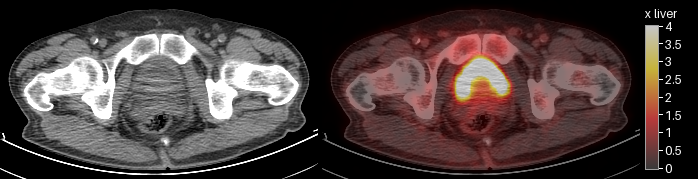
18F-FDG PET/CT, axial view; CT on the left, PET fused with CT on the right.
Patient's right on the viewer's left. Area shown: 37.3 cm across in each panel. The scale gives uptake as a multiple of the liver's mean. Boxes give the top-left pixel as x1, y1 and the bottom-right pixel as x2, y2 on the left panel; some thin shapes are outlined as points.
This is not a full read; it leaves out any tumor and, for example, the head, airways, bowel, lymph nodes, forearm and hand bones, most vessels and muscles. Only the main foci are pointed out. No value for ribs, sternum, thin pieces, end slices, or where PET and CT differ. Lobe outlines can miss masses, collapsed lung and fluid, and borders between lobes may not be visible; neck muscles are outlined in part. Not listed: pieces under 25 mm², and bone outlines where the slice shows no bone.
Pelvis.
The urinary bladder is at x1=135 y1=55 x2=184 y2=93, peak above 4 times the liver's mean, the top of the scale. The left femoral artery is at x1=217 y1=34 x2=225 y2=42. Right femoral artery: x1=90 y1=36 x2=97 y2=44. Left femoral vein at x1=210 y1=40 x2=217 y2=46. Right femoral vein at x1=99 y1=39 x2=106 y2=46. Left gluteus maximus x1=175 y1=109 x2=285 y2=156: mean uptake 0.3 times the liver's. The right gluteus maximus is at x1=41 y1=114 x2=150 y2=161, mean uptake 0.4 times the liver's. Left iliopsoas, x1=227 y1=37 x2=258 y2=61, mean uptake 0.3 times the liver's. Right iliopsoas x1=64 y1=39 x2=89 y2=54: mean uptake 0.4 times the liver's. The left acetabulum and ischium are at x1=205 y1=77 x2=236 y2=119, mean uptake 0.6 times the liver's. Left pubic bone x1=161 y1=34 x2=194 y2=63: mean uptake 1.1 times the liver's. The right acetabulum, ischium and pubic bone are at outline 145,35 156,37 157,51 135,64 120,60 114,71 109,117 98,117 81,97 107,82 105,59 113,58 135,38, mean uptake 0.9 times the liver's. Coccyx or lowest sacrum at x1=163 y1=139 x2=168 y2=144. Left femur x1=220 y1=59 x2=297 y2=104: mean uptake 0.3 times the liver's. Right femur, x1=24 y1=56 x2=102 y2=110, mean uptake 0.3 times the liver's.